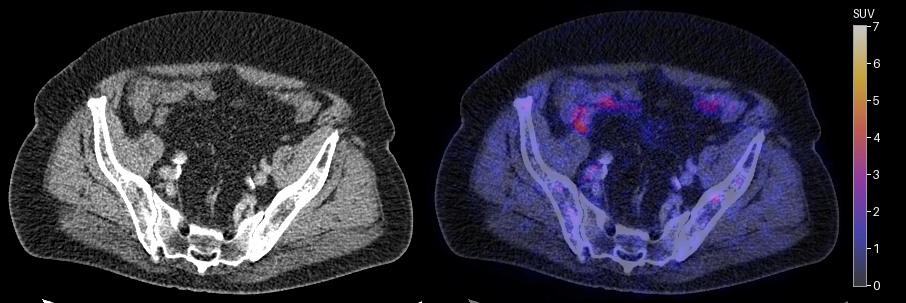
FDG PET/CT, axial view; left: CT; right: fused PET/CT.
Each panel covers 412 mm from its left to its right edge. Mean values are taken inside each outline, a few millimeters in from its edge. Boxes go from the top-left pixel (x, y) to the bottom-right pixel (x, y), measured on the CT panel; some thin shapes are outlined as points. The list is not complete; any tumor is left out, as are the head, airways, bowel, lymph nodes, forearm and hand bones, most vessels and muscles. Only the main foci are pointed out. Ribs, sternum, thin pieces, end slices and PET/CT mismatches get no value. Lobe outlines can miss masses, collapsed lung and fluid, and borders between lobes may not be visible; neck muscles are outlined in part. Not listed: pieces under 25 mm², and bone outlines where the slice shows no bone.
Pelvis.
Anatomy and uptake:
- Left iliac artery: (262, 161) to (270, 171)
- Right iliac artery: (173, 152) to (185, 163)
- Left iliac vein: (254, 171) to (267, 185)
- Right iliac vein: (159, 166) to (172, 177)
- Right deep back muscles: (173, 260) to (193, 270)
- Left gluteus maximus: outline (360, 231) (372, 232) (373, 237) (355, 250) (297, 265) (272, 276) (254, 277) (251, 274) (260, 263) (288, 249) (312, 245) (333, 235); SUVmean 0.6
- Right gluteus maximus: (57, 209) to (147, 265); SUVmean 0.5
- Left gluteus medius: (288, 154) to (375, 239); SUVmean 0.8
- Right gluteus medius: outline (69, 121) (75, 121) (78, 129) (78, 154) (85, 176) (124, 206) (127, 219) (113, 219) (85, 205) (60, 199) (49, 190) (46, 180) (49, 164) (60, 132); SUVmean 0.8
- Left gluteus minimus: outline (339, 144) (346, 144) (353, 152) (342, 169) (341, 179) (326, 200) (306, 210) (305, 204) (327, 182) (334, 151); SUVmean 0.8
- Right gluteus minimus: outline (85, 112) (92, 126) (93, 154) (113, 190) (97, 182) (83, 162) (79, 120); SUVmean 0.8
- Left iliopsoas: (271, 126) to (330, 185); SUVmean 0.9
- Right iliopsoas: (108, 114) to (162, 174); SUVmean 0.9
- Left ilium: outline (336, 131) (338, 137) (321, 188) (296, 212) (272, 247) (258, 259) (250, 259) (254, 231) (266, 209) (282, 189) (305, 173) (325, 141); SUVmean 1.2
- Right ilium: outline (100, 97) (105, 97) (105, 125) (113, 154) (128, 171) (141, 177) (152, 192) (156, 211) (153, 225) (155, 256) (143, 247) (125, 200) (97, 160) (94, 118) (88, 101); SUVmean 1.2
- Sacrum: (154, 197) to (262, 271); SUVmean 0.9